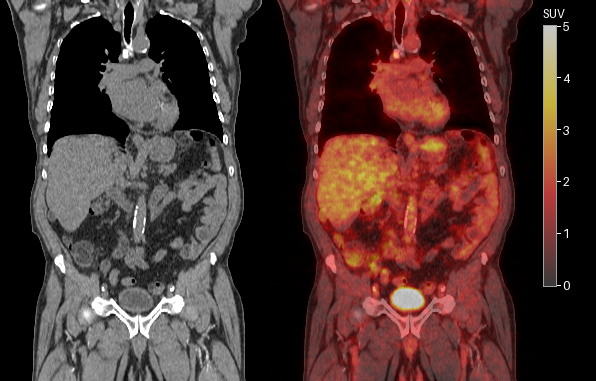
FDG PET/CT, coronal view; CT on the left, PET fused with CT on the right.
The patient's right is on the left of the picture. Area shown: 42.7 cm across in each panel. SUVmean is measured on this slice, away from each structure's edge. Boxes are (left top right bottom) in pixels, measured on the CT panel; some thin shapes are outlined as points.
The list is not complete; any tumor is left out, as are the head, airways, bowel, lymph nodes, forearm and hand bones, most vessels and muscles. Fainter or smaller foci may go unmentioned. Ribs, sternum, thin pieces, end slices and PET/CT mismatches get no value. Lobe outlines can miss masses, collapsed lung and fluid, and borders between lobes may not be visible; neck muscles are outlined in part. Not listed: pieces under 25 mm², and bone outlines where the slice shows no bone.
The plane lies in the middle of the trunk.
| Structure | Location | Uptake |
|---|---|---|
| bladder | (118 287 152 311) | peak above the display maximum of SUV 5 |
| liver | (45 133 113 230) | mean SUV 2.6 |
| lower lobe of the left lung | (174 77 221 140) | mean SUV 0.3 |
| lower lobe of the right lung | (47 103 128 153) | mean SUV 0.4 |
| middle lobe of the right lung | (51 81 109 113) | mean SUV 0.5 |
| upper lobe of the left lung | (146 15 207 97) | mean SUV 0.4 |
| upper lobe of the right lung | (55 17 119 87) | mean SUV 0.4 |
| pancreas | (161 163 176 175) | mean SUV 1.2 |
| stomach with its contents | (144 137 175 162) | mean SUV 2.5 |
| left lobe of the thyroid | (134 2 142 23) | - |
| heart muscle | (152 98 179 129) | mean SUV 1.9 |
| left atrium | (112 81 160 121) | mean SUV 2.0 |
| left ventricle | (155 103 165 119) | - |
| aorta | (132 193 146 241) and (132 38 150 52) | mean SUV 2.0 |
| left iliac or femoral artery | (167 283 173 290) | - |
| right iliac or femoral artery | (102 283 106 290) | - |
| left external iliac or femoral vein | (166 289 172 296) | - |
| right external iliac or femoral vein | (102 289 107 297) | - |
| IVC | (107 139 125 196) | mean SUV 2.6 |
| portal or splenic vein | (158 169 162 172) | - |
| pulmonary artery | (104 58 152 82) | mean SUV 1.9 |
| left iliopsoas muscle | (176 257 209 331) | mean SUV 1.1 |
| right iliopsoas muscle | (67 268 99 297) and (66 315 81 335) | mean SUV 1.1 |
| left acetabulum and pubis | outline 174,295 180,295 182,298 183,303 179,311 159,312 148,327 148,337 144,337 140,331 140,317 146,317 163,297 173,297 | mean SUV 1.2 |
| left iliac bone | (210 251 215 264) | - |
| right pelvic bone | outline 95,297 101,297 105,300 112,298 129,317 136,317 136,333 129,337 128,328 114,312 109,312 105,316 98,314 90,303 | mean SUV 1.2 |
| right iliac bone | (54 253 64 273) | mean SUV 1.8 |
| right clavicle | (81 0 88 3) | - |
| right femur | (82 310 90 320) | - |
| right humerus | (37 4 43 8) | - |
| right ribs | (88 13 99 18) and (71 23 78 27) and (57 39 61 46) and (53 56 56 63) and (51 73 54 80) and (49 86 53 95) and (47 101 52 112) and (44 122 48 130) and (43 145 46 151) and (43 169 45 177) | - |
| left ribs | (160 11 172 16) and (182 21 190 25) and (196 32 202 38) and (203 47 207 55) and (208 64 211 70) and (210 77 214 85) and (213 92 218 102) and (218 113 223 121) and (222 133 226 142) and (229 165 232 174) | - |